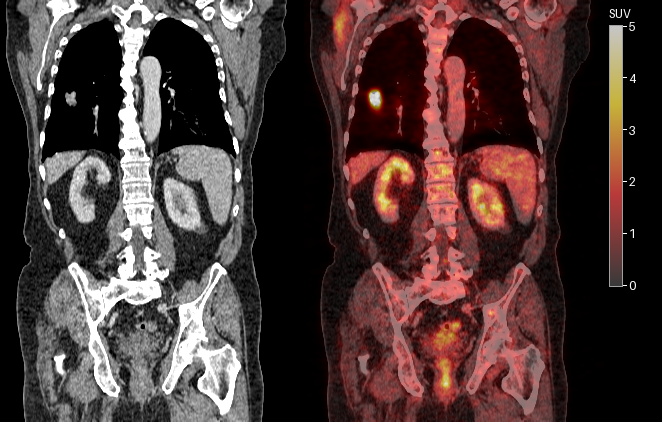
18F-FDG PET/CT, coronal view; left: CT; right: fused PET/CT.
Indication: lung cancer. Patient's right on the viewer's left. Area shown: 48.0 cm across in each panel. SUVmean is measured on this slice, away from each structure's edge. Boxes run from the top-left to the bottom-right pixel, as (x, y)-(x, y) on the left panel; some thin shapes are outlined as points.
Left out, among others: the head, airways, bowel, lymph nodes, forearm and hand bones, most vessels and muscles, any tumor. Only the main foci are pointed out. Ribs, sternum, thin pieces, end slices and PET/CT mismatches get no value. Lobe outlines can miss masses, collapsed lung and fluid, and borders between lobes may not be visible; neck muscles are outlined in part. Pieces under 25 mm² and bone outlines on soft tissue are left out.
The plane lies in the back part of the trunk.
Left adrenal gland at (166, 158)-(170, 162). The left kidney is at (163, 178)-(200, 228), SUVmean 2.5. Right kidney, (68, 158)-(109, 222), SUVmean 2.7. Liver, (45, 152)-(83, 183), SUVmean 1.8. The left lower lobe is at (159, 64)-(234, 157), SUVmean 0.3. Right lower lobe, (42, 64)-(121, 158), SUVmean 0.4. Left upper lobe (143, 19)-(215, 68): SUVmean 0.3. Right upper lobe, (59, 21)-(120, 70), SUVmean 0.4. The spleen is at (173, 146)-(231, 224), SUVmean 1.8. Aorta (140, 56)-(160, 142): SUVmean 1.4. The left deep back muscles are at (145, 0)-(159, 7). Right deep back muscles (113, 0)-(129, 7): SUVmean 1.5. Right gluteus maximus: (39, 323)-(52, 359) and (42, 366)-(51, 387) and (59, 407)-(65, 421). Left gluteus medius (213, 276)-(239, 338): SUVmean 0.8. Right gluteus medius (45, 270)-(79, 331): SUVmean 0.7. The left gluteus minimus is at (202, 296)-(220, 342), SUVmean 0.8. Left psoas (154, 203)-(173, 263): SUVmean 0.9. Left iliacus (180, 274)-(208, 301): SUVmean 0.6. The right psoas is at (109, 201)-(122, 232) and (110, 238)-(115, 248), SUVmean 0.7. Right iliacus: (89, 276)-(92, 280). Left ilium, acetabulum and ischium, outline (214, 263) (219, 263) (225, 273) (221, 273) (215, 281) (201, 308) (201, 325) (203, 326) (205, 340) (201, 340) (191, 347) (193, 354) (191, 361) (181, 369) (169, 393) (165, 393) (162, 389) (162, 384) (171, 368) (173, 351) (180, 331) (179, 306) (190, 302) (204, 290), SUVmean 1.1. Right ilium and ischium outline (71, 263) (78, 264) (79, 269) (87, 279) (87, 286) (90, 289) (98, 289) (100, 291) (103, 316) (95, 326) (95, 331) (107, 356) (111, 378) (118, 386) (116, 397) (108, 395) (96, 382) (94, 362) (89, 350) (90, 328) (86, 318) (84, 300) (80, 295) (75, 279) (68, 269) (68, 264): SUVmean 1.1. Sacrum (101, 278)-(160, 312): SUVmean 1.4. The left clavicle is at (196, 0)-(214, 8), SUVmean 0.9. The left femur is at (187, 338)-(239, 413), SUVmean 0.8. Right femur at (54, 354)-(63, 372). The left humerus is at (220, 0)-(251, 22), SUVmean 0.7. The left scapula is at (202, 4)-(214, 20) and (220, 13)-(236, 29), SUVmean 1.2. Right scapula outline (51, 0) (73, 0) (78, 7) (74, 8) (72, 12) (71, 10) (66, 14) (62, 14) (50, 30) (45, 47) (44, 61) (39, 73) (40, 87) (38, 89) (37, 75) (41, 67) (43, 49) (53, 20) (52, 9) (48, 7) (48, 2): SUVmean 1.0. The vertebrae (parts of 17 levels) are at (134, 0)-(142, 1) and (127, 4)-(148, 14) and (112, 6)-(129, 22) and (141, 11)-(156, 23) and (122, 23)-(142, 44) and (124, 45)-(139, 57) and (125, 58)-(134, 70) and (127, 71)-(133, 74) and (124, 101)-(134, 113) and (126, 116)-(137, 128) and (124, 128)-(142, 143) and (121, 144)-(144, 162) and (121, 165)-(150, 181) and (123, 184)-(152, 202) and (124, 204)-(152, 224) and (143, 227)-(150, 237) and (120, 229)-(131, 239) and (116, 246)-(133, 271) and (143, 248)-(158, 262) and (145, 263)-(168, 278) and (118, 266)-(132, 277), SUVmean 2.0. Right ribs at (70, 24)-(79, 33) and (115, 24)-(120, 31) and (60, 38)-(67, 46) and (54, 51)-(60, 59) and (51, 66)-(56, 76) and (49, 84)-(53, 95) and (44, 105)-(50, 119) and (40, 131)-(43, 147) and (39, 167)-(44, 179) and (44, 199)-(48, 207) and (59, 229)-(64, 237). Left ribs: (155, 13)-(165, 20) and (183, 21)-(196, 27) and (145, 28)-(148, 35) and (204, 36)-(211, 42) and (212, 45)-(219, 53) and (216, 58)-(222, 67) and (218, 71)-(223, 80) and (220, 88)-(224, 102) and (224, 111)-(231, 125) and (232, 137)-(237, 153) and (235, 169)-(239, 181) and (234, 204)-(237, 215).
Increased uptake in or close to the left kidney lies at (171, 186)-(173, 192) and (176, 204)-(179, 207); highest among them: peak SUV 4.7 in this picture. On PET there is increased uptake at (76, 199)-(82, 203), (90, 163)-(95, 166) and (99, 165)-(100, 168), in or next to the right kidney (highest among them: peak SUV 4.5 in this picture).
There is a focus of increased uptake in the right lung field, in or next to the right lower lobe (peak above SUV 5, the top of the scale), at (64, 90)-(76, 108). A focus of increased uptake lies at the level of the lower neck or upper chest, 16 cm right of the midline, at (32, 21)-(36, 29); peak SUV 3.3 in this picture.